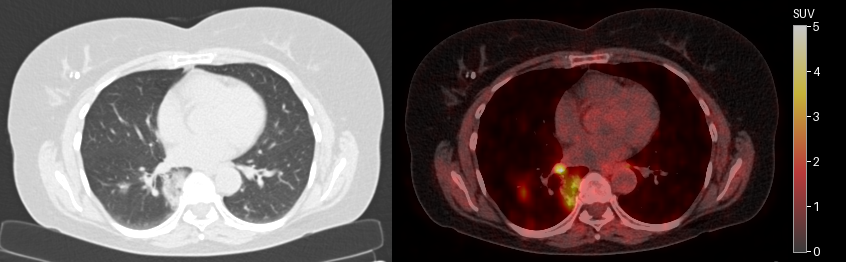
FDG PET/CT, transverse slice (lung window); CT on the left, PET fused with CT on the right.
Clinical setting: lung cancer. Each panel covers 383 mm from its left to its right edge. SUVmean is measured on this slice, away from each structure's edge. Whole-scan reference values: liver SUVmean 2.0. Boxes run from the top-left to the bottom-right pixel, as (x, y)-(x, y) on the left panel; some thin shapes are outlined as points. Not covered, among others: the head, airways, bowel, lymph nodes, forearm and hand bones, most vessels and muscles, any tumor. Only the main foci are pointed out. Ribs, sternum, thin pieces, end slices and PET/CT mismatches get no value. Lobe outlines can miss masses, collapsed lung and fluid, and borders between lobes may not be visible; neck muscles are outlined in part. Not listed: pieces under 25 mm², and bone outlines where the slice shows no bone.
The slice passes through the chest.
On this slice:
- Left lower lobe: (224, 140)-(314, 223); SUVmean 0.5, well below the liver
- Right lower lobe: (82, 152)-(173, 229) and (165, 167)-(190, 196); SUVmean 0.7 away from the focus, well below the liver
- Right middle lobe: (81, 67)-(186, 160); SUVmean 0.4, well below the liver
- Left upper lobe: outline (233, 63) (258, 64) (284, 78) (306, 110) (314, 139) (299, 140) (274, 154) (253, 151) (250, 147) (265, 123) (265, 107) (259, 93) (241, 80) (196, 66); SUVmean 0.3, well below the liver
- Myocardium: outline (238, 84) (252, 87) (264, 110) (260, 128) (243, 145) (234, 142) (233, 138) (243, 133) (253, 120) (250, 100) (244, 94) (238, 94) (232, 98) (224, 114) (213, 112) (222, 95); SUVmean 0.8, below the liver
- Left atrium: (173, 130)-(230, 166); SUVmean 0.8, below the liver
- Right atrium: (156, 98)-(186, 142); SUVmean 0.8, below the liver
- Left ventricle: (211, 95)-(253, 139); SUVmean 0.9, below the liver
- Right ventricle: (182, 77)-(229, 108); SUVmean 0.7, well below the liver
- Aorta: (216, 167)-(240, 194) and (187, 109)-(209, 132); SUVmean 1.1, below the liver
- Left deep back muscles: (207, 223)-(241, 239); SUVmean 1.0
- Right deep back muscles: (167, 224)-(197, 240); SUVmean 1.0
- Left scapula: (323, 159)-(345, 197)
- Right scapula: (55, 172)-(80, 210)
- Sternum: (173, 54)-(212, 65)
- Vertebrae (parts of two levels): (184, 177)-(215, 203) and (207, 209)-(215, 217) and (185, 212)-(193, 217) and (184, 217)-(217, 229)
- Right ribs: (96, 78)-(113, 91) and (79, 104)-(87, 117) and (74, 133)-(80, 149) and (81, 170)-(89, 194) and outline (181, 198) (185, 202) (183, 212) (164, 233) (130, 236) (114, 225) (131, 230) (153, 229) (176, 212)
- Left ribs: (270, 66)-(292, 82) and (304, 101)-(312, 114) and (313, 124)-(320, 142) and (308, 163)-(315, 188) and outline (218, 197) (231, 215) (247, 223) (267, 224) (284, 220) (281, 225) (269, 229) (236, 227) (218, 211) (215, 204)
A focus of increased uptake lies in the chest, right of the midline, next to the right lower lobe, at (159, 165)-(169, 174); peak above SUV 5, the top of the scale. Focal uptake at the edge of the right lower lobe, at (169, 178)-(182, 207): peak SUV 3.8 in this picture.